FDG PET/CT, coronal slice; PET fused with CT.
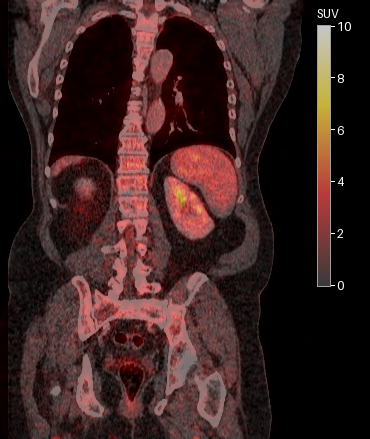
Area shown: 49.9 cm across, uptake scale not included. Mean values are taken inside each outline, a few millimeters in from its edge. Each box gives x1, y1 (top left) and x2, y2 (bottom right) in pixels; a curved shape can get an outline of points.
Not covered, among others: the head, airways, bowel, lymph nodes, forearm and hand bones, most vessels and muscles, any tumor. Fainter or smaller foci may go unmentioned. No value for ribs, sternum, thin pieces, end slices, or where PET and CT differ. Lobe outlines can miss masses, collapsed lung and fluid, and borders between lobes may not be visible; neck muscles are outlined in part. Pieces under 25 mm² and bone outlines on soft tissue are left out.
The plane lies in the back part of the trunk.
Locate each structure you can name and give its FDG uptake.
Structures:
Left kidney: x1=163 y1=176 x2=213 y2=239; SUVmean about 3.3
Right kidney: x1=74 y1=176 x2=95 y2=196
Liver: x1=51 y1=156 x2=81 y2=175
Left lower lobe: x1=151 y1=66 x2=234 y2=164; SUVmean about 0.7
Right lower lobe: x1=49 y1=68 x2=131 y2=170; SUVmean about 0.5
Left upper lobe: x1=157 y1=17 x2=226 y2=89; SUVmean about 0.5
Right upper lobe: x1=63 y1=15 x2=128 y2=85; SUVmean about 0.4
Spleen: x1=171 y1=144 x2=236 y2=217; SUVmean about 2.9
Aorta: x1=150 y1=49 x2=172 y2=83 and x1=145 y1=99 x2=164 y2=132; SUVmean about 1.8
Right deep back muscles: x1=98 y1=274 x2=101 y2=277
Right gluteus maximus: x1=23 y1=323 x2=39 y2=384 and x1=29 y1=400 x2=48 y2=438; SUVmean about 0.7
Left gluteus medius: x1=195 y1=283 x2=234 y2=367; SUVmean about 0.8
Right gluteus medius: x1=44 y1=281 x2=78 y2=355; SUVmean about 0.7
Left gluteus minimus: outline 190,319 194,323 201,344 212,360 212,367 206,367 200,356 197,355 194,343 188,333 188,321; SUVmean about 0.9
Left psoas: x1=149 y1=199 x2=168 y2=269; SUVmean about 0.9
Left iliacus: x1=171 y1=285 x2=182 y2=299
Right psoas: x1=105 y1=199 x2=114 y2=234
Left ilium and acetabulum: x1=164 y1=272 x2=207 y2=393; SUVmean about 1.5
Left ischium: x1=154 y1=400 x2=166 y2=415; SUVmean about 1.0
Right hip bone: x1=76 y1=353 x2=103 y2=415; SUVmean about 1.5
Right ilium: x1=71 y1=276 x2=95 y2=340; SUVmean about 2.1
Sacrum: x1=91 y1=289 x2=165 y2=329; SUVmean about 2.1
Left femur: x1=182 y1=362 x2=224 y2=427; SUVmean about 0.8
Right femur: x1=52 y1=386 x2=59 y2=395
Left humerus: x1=243 y1=0 x2=265 y2=8; SUVmean about 1.2
Left scapula: x1=243 y1=6 x2=249 y2=12 and x1=221 y1=0 x2=226 y2=3
Right scapula: outline 42,0 76,0 76,5 74,8 63,7 58,9 47,38 40,47 36,64 37,93 34,97 30,93 27,73 30,60 37,52 43,35 44,24 41,22; SUVmean about 1.0
Vertebrae (parts of 17 levels): x1=122 y1=0 x2=142 y2=8 and x1=155 y1=0 x2=171 y2=10 and x1=153 y1=13 x2=156 y2=16 and x1=135 y1=13 x2=156 y2=33 and x1=136 y1=32 x2=154 y2=48 and x1=135 y1=47 x2=151 y2=63 and x1=134 y1=62 x2=146 y2=76 and x1=133 y1=77 x2=140 y2=80 and x1=130 y1=101 x2=135 y2=104 and x1=129 y1=107 x2=137 y2=110 and x1=127 y1=113 x2=140 y2=119 and x1=119 y1=120 x2=142 y2=134 and x1=118 y1=135 x2=146 y2=153 and x1=118 y1=156 x2=148 y2=172 and x1=117 y1=174 x2=147 y2=192 and x1=118 y1=197 x2=147 y2=217 and x1=117 y1=219 x2=146 y2=239 and x1=102 y1=240 x2=125 y2=256 and x1=138 y1=244 x2=145 y2=254 and x1=112 y1=259 x2=125 y2=280 and x1=134 y1=259 x2=150 y2=277 and x1=135 y1=276 x2=158 y2=292 and x1=108 y1=278 x2=121 y2=292; SUVmean about 2.6
Right ribs: x1=92 y1=11 x2=106 y2=20 and x1=122 y1=11 x2=134 y2=18 and x1=76 y1=26 x2=83 y2=33 and x1=132 y1=28 x2=134 y2=35 and x1=65 y1=41 x2=71 y2=52 and x1=60 y1=60 x2=67 y2=68 and x1=56 y1=75 x2=62 y2=83 and x1=54 y1=90 x2=60 y2=98 and x1=52 y1=109 x2=56 y2=117 and x1=48 y1=133 x2=52 y2=143 and x1=45 y1=167 x2=48 y2=175 and x1=49 y1=199 x2=54 y2=207
Left ribs: x1=173 y1=4 x2=190 y2=14 and x1=158 y1=15 x2=164 y2=22 and x1=205 y1=26 x2=213 y2=31 and x1=216 y1=41 x2=224 y2=50 and x1=224 y1=62 x2=229 y2=68 and x1=227 y1=81 x2=232 y2=87 and x1=229 y1=96 x2=234 y2=104 and x1=229 y1=111 x2=234 y2=119 and x1=230 y1=129 x2=234 y2=140 and x1=235 y1=158 x2=239 y2=166 and x1=238 y1=195 x2=243 y2=202
On PET there is increased uptake at x1=172 y1=186 x2=185 y2=209, x1=190 y1=193 x2=195 y2=200 and x1=193 y1=204 x2=202 y2=213, in or next to the left kidney (brightest of these: peak SUV 7.8 in this picture).